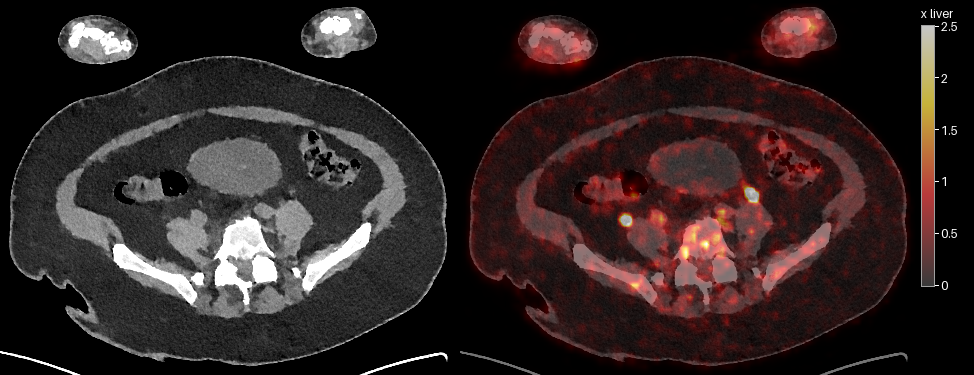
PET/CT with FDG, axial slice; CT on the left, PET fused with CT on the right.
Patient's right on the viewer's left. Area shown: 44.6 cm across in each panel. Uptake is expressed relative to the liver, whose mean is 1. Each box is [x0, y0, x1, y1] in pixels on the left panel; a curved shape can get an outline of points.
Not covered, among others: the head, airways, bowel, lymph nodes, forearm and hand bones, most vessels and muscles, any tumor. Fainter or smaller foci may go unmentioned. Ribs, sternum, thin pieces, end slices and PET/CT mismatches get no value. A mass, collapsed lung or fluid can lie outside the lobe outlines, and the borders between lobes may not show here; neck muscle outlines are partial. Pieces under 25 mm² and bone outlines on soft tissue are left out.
Level of the iliac crests.
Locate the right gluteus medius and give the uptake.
At [128, 272, 177, 295]; mean uptake 0.3 times the liver's.
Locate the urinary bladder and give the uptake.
At [186, 139, 274, 194]; peak uptake 0.7 times the liver's mean.
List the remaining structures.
Right ilium: outline 114,243 124,244 139,260 154,269 184,277 196,294 195,300 186,302 169,283 117,265 113,260; mean uptake 0.5 times the liver's
Left ilium: outline 366,221 371,223 368,242 332,265 310,291 306,291 302,284 308,266 341,249; mean uptake 0.6 times the liver's
Right deep back muscles: [199, 287, 241, 317]; mean uptake 0.4 times the liver's
Right iliac artery: [192, 210, 206, 224]
Right iliacus: [150, 259, 178, 271]
Left gluteus medius: [325, 255, 358, 277]
Sacrum: [191, 272, 204, 285] and [292, 267, 299, 276]
Left deep back muscles: [253, 282, 300, 312]; mean uptake 0.4 times the liver's
Left iliac artery: [256, 204, 274, 217]
Vertebra: [216, 220, 271, 259] and [257, 266, 273, 282] and outline 228,269 232,270 234,277 245,284 250,284 247,286 247,303 243,300 245,295 242,289 236,283 225,283 224,285 220,283; mean uptake 0.9 times the liver's
Right psoas: [168, 219, 207, 255]; mean uptake 0.3 times the liver's
Left psoas: [273, 202, 309, 244]; mean uptake 0.4 times the liver's
There is also increased uptake at [160, 215, 171, 225] (peak over 2.5 x liver, where the scale ends), outside the named organs. Uptake is also increased at [285, 187, 298, 201] (peak over 2.5 x liver, where the scale ends).